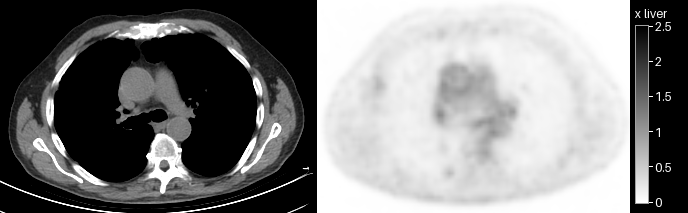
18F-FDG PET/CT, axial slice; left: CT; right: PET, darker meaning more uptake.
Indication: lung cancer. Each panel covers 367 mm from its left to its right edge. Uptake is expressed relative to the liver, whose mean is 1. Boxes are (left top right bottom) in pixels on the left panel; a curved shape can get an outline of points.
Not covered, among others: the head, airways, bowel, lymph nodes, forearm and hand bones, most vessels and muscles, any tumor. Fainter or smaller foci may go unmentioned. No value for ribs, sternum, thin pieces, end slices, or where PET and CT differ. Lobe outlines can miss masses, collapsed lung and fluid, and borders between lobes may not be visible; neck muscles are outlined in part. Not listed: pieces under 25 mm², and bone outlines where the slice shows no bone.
Thoracic level.
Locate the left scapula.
Outline 274,123 280,126 279,132 265,144 259,158 242,172 242,168 255,159 269,136.
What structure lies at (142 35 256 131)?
Left upper lobe, mean uptake 0.1 times the liver's.
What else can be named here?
Right ribs: (53 56 73 84) and (47 100 52 124) and (53 135 64 155) and (148 161 151 169) and (75 166 105 185)
Sternum: (139 23 164 38)
Left deep back muscles: (168 179 191 192); mean uptake 0.3 times the liver's
Vertebrae (parts of two levels): (145 135 189 181) and (160 182 166 192); mean uptake 0.7 times the liver's
Right lower lobe: (75 126 153 181); mean uptake 0.2 times the liver's
Pulmonary artery: (157 72 185 114); mean uptake 0.8 times the liver's
Right scapula: outline 37,138 43,141 58,165 65,172 73,174 82,181 80,182 62,172 47,152 38,149 33,144
Left lower lobe: (182 127 251 176); mean uptake 0.2 times the liver's
Right upper lobe: (54 39 136 158); mean uptake 0.2 times the liver's
Right deep back muscles: (137 179 159 192)
Left ribs: (228 48 249 68) and (253 79 261 95) and (256 106 263 126) and (232 139 255 173) and (178 160 186 171)
Aorta: (120 67 153 99) and (166 117 191 141); mean uptake 0.9 times the liver's